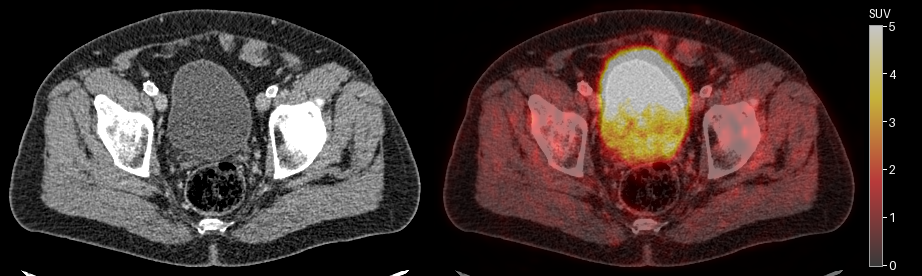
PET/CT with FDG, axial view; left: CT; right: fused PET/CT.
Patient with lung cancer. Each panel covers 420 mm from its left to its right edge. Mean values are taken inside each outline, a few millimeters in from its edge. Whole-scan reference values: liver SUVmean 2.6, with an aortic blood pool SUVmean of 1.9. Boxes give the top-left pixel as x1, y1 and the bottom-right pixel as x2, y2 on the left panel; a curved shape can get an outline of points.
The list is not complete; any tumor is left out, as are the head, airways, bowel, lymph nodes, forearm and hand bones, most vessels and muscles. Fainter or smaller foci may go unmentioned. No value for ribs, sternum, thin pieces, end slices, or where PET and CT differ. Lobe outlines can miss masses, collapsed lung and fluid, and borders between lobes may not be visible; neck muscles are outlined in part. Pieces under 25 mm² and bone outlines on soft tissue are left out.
Pelvic level.
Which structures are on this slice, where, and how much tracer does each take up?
Bladder x1=168 y1=60 x2=251 y2=158: peak above the display maximum of SUV 5. Left external iliac or femoral artery at x1=267 y1=85 x2=278 y2=96. Right external iliac artery at x1=143 y1=82 x2=156 y2=95. Left external iliac vein: x1=256 y1=92 x2=270 y2=110. Right external iliac vein at x1=154 y1=92 x2=166 y2=110. The left gluteus maximus is at x1=239 y1=169 x2=381 y2=241, mean SUV 0.7. Right gluteus maximus, outline 50,163 73,182 118,191 149,203 160,216 179,223 186,231 186,238 178,242 157,241 102,219 54,207 46,201 43,193 45,172, mean SUV 0.6. The left gluteus medius is at x1=333 y1=105 x2=379 y2=179, mean SUV 0.8. Right gluteus medius x1=45 y1=100 x2=90 y2=181: mean SUV 0.8. Left gluteus minimus, x1=313 y1=97 x2=352 y2=171, mean SUV 1.1. Right gluteus minimus outline 79,92 87,100 90,124 96,138 109,152 113,167 97,161 80,136 73,115 73,100: mean SUV 1.0. Left iliopsoas muscle x1=277 y1=68 x2=338 y2=102: mean SUV 0.9. Right iliopsoas muscle, x1=88 y1=71 x2=149 y2=113, mean SUV 0.8. Left iliac bone and acetabulum x1=270 y1=99 x2=326 y2=178: mean SUV 0.8. Right iliac bone and acetabulum x1=94 y1=94 x2=153 y2=176: mean SUV 1.1. Coccyx or lowest sacrum: x1=197 y1=219 x2=227 y2=232.
Increased uptake in or close to the bladder lies at x1=167 y1=49 x2=253 y2=127, x1=213 y1=138 x2=219 y2=148 and x1=231 y1=141 x2=240 y2=152; brightest of these: peak above the display maximum of SUV 5.